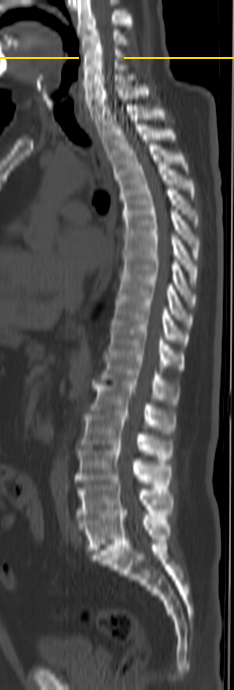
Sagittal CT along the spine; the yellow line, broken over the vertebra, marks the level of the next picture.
The slice is at C4.
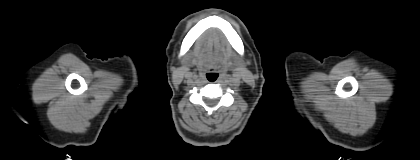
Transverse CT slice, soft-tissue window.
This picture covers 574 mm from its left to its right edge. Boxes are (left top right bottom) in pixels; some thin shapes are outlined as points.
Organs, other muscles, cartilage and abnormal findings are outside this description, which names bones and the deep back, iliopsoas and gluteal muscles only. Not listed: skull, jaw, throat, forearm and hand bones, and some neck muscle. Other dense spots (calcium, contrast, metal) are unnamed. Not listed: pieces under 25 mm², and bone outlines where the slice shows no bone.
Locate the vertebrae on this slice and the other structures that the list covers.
The C4 vertebra is at outline 207,85 217,85 221,92 220,95 213,97 200,96 207,107 215,107 222,98 231,97 231,103 222,104 209,114 201,104 192,102 191,90 196,88 195,92 199,95 201,89 and (227 89 232 92). Part of C5: (223 94 230 97). The left humerus is at (336 77 357 97). Right humerus: (66 73 86 94).